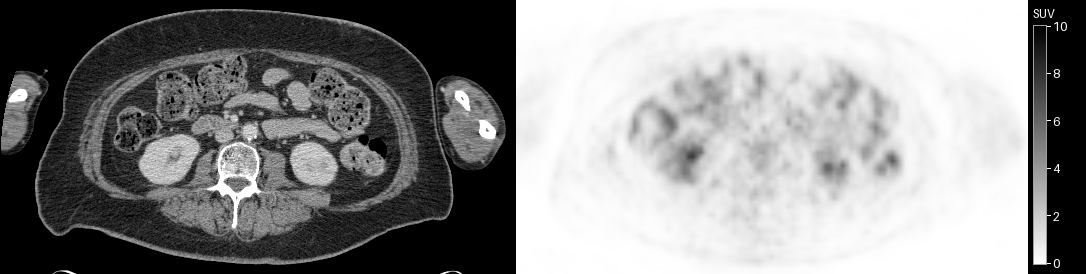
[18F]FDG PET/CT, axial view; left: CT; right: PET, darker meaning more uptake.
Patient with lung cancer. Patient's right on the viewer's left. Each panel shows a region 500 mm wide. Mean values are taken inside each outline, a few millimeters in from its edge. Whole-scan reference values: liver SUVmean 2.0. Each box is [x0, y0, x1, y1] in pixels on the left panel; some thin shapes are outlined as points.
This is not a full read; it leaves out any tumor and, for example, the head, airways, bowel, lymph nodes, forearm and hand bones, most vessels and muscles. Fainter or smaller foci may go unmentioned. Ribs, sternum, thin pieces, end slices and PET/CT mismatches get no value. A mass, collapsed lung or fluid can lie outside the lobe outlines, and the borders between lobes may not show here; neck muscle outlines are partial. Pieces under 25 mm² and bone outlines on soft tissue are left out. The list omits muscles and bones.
The slice passes through the abdomen.
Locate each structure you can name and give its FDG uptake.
| Structure | Location | Uptake |
|---|---|---|
| left kidney | [291, 142, 337, 185] | mean SUV 3.5, above the liver |
| right kidney | [138, 134, 199, 184] | mean SUV 3.5, above the liver |
| aorta | [241, 123, 257, 139] | mean SUV 2.2, similar to the liver |
| IVC | [215, 130, 233, 141] | - |
Increased uptake in or close to the left kidney lies at [306, 161, 329, 175]; SUV up to 5.9 here. Increased uptake in or close to the right kidney lies at [160, 143, 187, 178]; SUV up to 7.7 here.
There is increased uptake outside the named organs at [370, 153, 381, 166], [193, 94, 202, 102], [188, 81, 194, 87], [357, 124, 362, 132] and [182, 105, 187, 111] (highest among them: SUV up to 6.4 here). Uptake is also increased at [143, 109, 160, 136] (SUV up to 5.9 here).